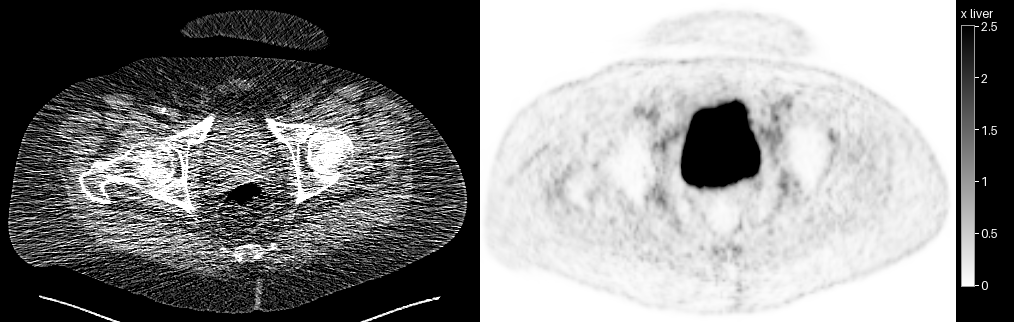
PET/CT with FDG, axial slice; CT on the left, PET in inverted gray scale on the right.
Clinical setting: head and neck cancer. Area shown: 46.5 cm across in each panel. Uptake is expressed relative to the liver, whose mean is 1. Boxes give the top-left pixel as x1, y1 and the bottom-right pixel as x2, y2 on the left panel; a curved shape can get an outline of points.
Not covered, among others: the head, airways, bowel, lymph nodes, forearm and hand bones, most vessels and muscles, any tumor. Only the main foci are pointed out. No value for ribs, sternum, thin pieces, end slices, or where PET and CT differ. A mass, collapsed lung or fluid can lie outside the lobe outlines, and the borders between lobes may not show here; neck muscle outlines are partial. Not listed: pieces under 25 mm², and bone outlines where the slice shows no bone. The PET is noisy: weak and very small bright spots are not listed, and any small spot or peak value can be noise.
Pelvic level.
Urinary bladder, x1=207 y1=117 x2=265 y2=164, peak over 2.5 x liver, where the scale ends. Left femoral artery at x1=301 y1=95 x2=312 y2=107. The right femoral artery is at x1=153 y1=106 x2=166 y2=113. The left femoral vein is at x1=290 y1=102 x2=302 y2=117. Right femoral vein: x1=166 y1=108 x2=178 y2=119. Left gluteus maximus x1=273 y1=191 x2=406 y2=265: mean uptake 0.3 times the liver's. Right gluteus maximus, x1=78 y1=206 x2=220 y2=276, mean uptake 0.3 times the liver's. The left gluteus medius is at x1=367 y1=142 x2=397 y2=190, mean uptake 0.4 times the liver's. The left gluteus minimus is at x1=352 y1=128 x2=376 y2=181. The left iliopsoas is at x1=313 y1=97 x2=351 y2=125, mean uptake 0.3 times the liver's. Right iliopsoas x1=127 y1=111 x2=155 y2=133: mean uptake 0.3 times the liver's. Left hip bone around the acetabulum outline 269,118 291,125 312,125 315,135 309,145 305,144 300,150 302,158 337,171 339,177 336,181 297,202 296,172 290,152 269,128: mean uptake 0.7 times the liver's. Right hip bone around the acetabulum outline 209,116 212,124 189,156 188,191 194,209 188,213 152,196 150,190 167,181 181,167 179,155 163,144 166,137: mean uptake 0.8 times the liver's. Coccyx or lowest sacrum x1=233 y1=245 x2=264 y2=261 and x1=270 y1=243 x2=275 y2=248: mean uptake 0.7 times the liver's. Left femur, x1=307 y1=128 x2=353 y2=174, mean uptake 0.1 times the liver's. Right femur, x1=78 y1=141 x2=174 y2=203, mean uptake 0.2 times the liver's.
On PET there is increased uptake at x1=201 y1=100 x2=279 y2=187, in or next to the urinary bladder (peak over 2.5 x liver, where the scale ends). The bladder's uptake reaches beyond its CT outline.